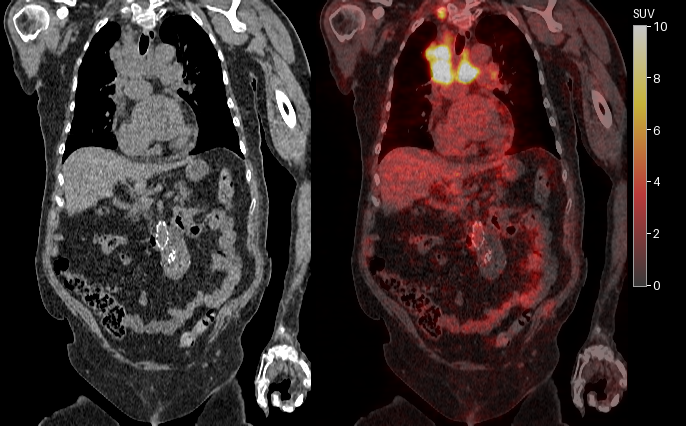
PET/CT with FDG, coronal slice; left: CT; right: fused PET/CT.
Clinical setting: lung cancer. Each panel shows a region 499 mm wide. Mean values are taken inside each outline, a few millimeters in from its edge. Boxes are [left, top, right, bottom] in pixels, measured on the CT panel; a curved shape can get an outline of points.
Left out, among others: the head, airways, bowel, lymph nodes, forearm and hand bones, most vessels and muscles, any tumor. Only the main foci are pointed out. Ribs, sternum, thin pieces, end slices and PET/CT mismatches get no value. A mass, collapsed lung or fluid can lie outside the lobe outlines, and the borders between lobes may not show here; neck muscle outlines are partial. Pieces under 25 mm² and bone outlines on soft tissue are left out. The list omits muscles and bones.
The plane lies in the middle of the trunk.
Liver [63, 146, 184, 215]: SUVmean 2.5. Left lower lobe [190, 88, 242, 157]: SUVmean 0.4, well below the liver. Right lower lobe [63, 133, 116, 159]: SUVmean 0.7, well below the liver. Right middle lobe [69, 99, 114, 136]: SUVmean 0.9, well below the liver. Left upper lobe [159, 15, 222, 130]: SUVmean 0.8, well below the liver. Right upper lobe, [74, 23, 119, 112], SUVmean 0.7, well below the liver. Pancreas [174, 182, 191, 204] and [127, 199, 144, 217]: SUVmean 1.8, below the liver. Stomach, [185, 158, 208, 181], SUVmean 1.9; in or next to it: peak SUV 4.1 in this picture. Myocardium [169, 124, 194, 149]: SUVmean 2.0, below the liver. Left atrium, [133, 96, 181, 138], SUVmean 2.6, similar to the liver. Right atrium, [118, 124, 148, 153], SUVmean 2.5, similar to the liver. Left ventricle at [174, 128, 180, 138]. The aorta is at [157, 221, 189, 271] and [155, 45, 174, 63], SUVmean 1.5, below the liver. The portal and splenic vein is at [141, 197, 152, 204] and [164, 190, 173, 196]. Pulmonary artery, [124, 81, 150, 98] and [159, 66, 180, 83], SUVmean 2.6 outside the focus, similar to the liver.
An area of increased uptake lies in the chest, right of the midline, next to the right upper lobe and the pulmonary artery, covering [107, 32, 164, 87]; peak above SUV 10, the top of the scale. There is a focus of increased uptake in the lower neck, right of the midline, next to the spine (peak SUV 7.8 in this picture), at [119, 8, 129, 20]. Focal uptake in the pulmonary artery, at [173, 69, 180, 80]: peak SUV 5.2 in this picture. A focus of increased uptake lies in the chest, left of the midline, next to the pulmonary artery, at [169, 84, 175, 87]; peak SUV 4.2 in this picture.